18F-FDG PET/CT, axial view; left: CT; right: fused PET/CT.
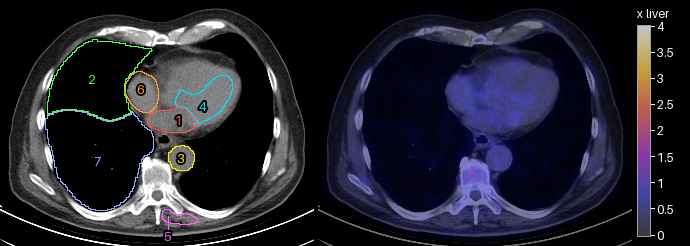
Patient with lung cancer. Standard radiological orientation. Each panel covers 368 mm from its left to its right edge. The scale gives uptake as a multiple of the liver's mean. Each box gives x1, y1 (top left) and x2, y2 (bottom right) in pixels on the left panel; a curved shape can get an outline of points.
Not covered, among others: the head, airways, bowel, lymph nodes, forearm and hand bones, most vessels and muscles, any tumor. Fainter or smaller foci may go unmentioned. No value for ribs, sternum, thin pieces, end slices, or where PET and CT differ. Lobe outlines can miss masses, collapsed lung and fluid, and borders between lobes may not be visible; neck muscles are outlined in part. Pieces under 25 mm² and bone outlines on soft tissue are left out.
Thoracic level.
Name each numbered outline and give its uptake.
1: left atrium, mean uptake 0.6 times the liver's
2: right middle lobe, mean uptake 0.1 times the liver's
3: aorta, mean uptake 0.7 times the liver's
4: left ventricle, mean uptake 0.6 times the liver's
5: left deep back muscles, mean uptake 0.3 times the liver's
6: right atrium, mean uptake 0.6 times the liver's
7: right lower lobe, mean uptake 0.2 times the liver's
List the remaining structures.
Left lower lobe: x1=180 y1=123 x2=272 y2=209; mean uptake 0.2 times the liver's
Left upper lobe: x1=204 y1=34 x2=272 y2=132; mean uptake 0.1 times the liver's
Myocardium: outline 216,67 236,71 241,79 241,92 234,108 221,123 202,129 197,125 217,115 226,105 233,90 233,81 227,74 219,74 198,92 188,92 182,87; mean uptake 0.4 times the liver's
Right ventricle: x1=157 y1=57 x2=216 y2=85; mean uptake 0.5 times the liver's
Right deep back muscles: x1=121 y1=209 x2=154 y2=224; mean uptake 0.3 times the liver's
Left scapula: x1=274 y1=169 x2=283 y2=177
Right scapula: x1=30 y1=174 x2=53 y2=193
Sternum: x1=152 y1=33 x2=172 y2=44
Vertebrae (parts of two levels): x1=131 y1=160 x2=182 y2=214 and x1=155 y1=207 x2=160 y2=223; mean uptake 0.9 times the liver's
Right ribs: x1=43 y1=71 x2=51 y2=91 and x1=38 y1=111 x2=43 y2=130 and x1=45 y1=147 x2=52 y2=170 and outline 140,186 142,195 129,210 106,219 89,218 71,203 95,213 109,212 134,201
Left ribs: x1=267 y1=69 x2=276 y2=92 and x1=273 y1=119 x2=279 y2=138 and x1=262 y1=153 x2=269 y2=175 and outline 172,186 181,197 202,210 212,212 231,210 231,212 221,217 211,217 192,211 172,196